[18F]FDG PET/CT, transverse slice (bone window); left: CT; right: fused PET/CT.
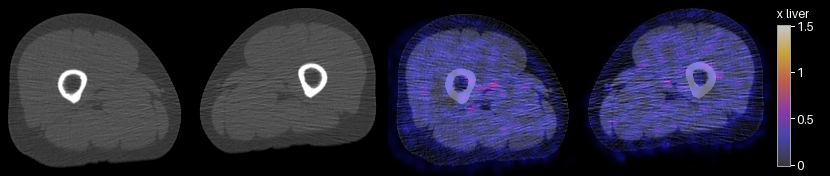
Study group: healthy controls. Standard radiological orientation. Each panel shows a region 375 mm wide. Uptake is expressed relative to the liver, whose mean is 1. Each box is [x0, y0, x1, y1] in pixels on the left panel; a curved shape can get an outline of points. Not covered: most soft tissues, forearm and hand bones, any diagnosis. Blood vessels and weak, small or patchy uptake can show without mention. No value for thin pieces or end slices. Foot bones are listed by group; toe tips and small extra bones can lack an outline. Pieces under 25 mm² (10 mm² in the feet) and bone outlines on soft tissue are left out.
Thigh level.
The left femur is at [297, 62, 327, 98], mean uptake 0.2 times the liver's. Right femur, [57, 68, 87, 103], mean uptake 0.2 times the liver's.